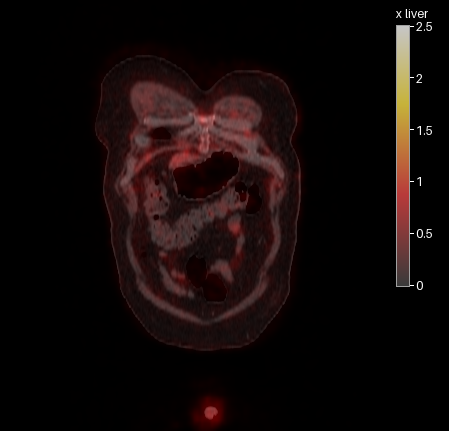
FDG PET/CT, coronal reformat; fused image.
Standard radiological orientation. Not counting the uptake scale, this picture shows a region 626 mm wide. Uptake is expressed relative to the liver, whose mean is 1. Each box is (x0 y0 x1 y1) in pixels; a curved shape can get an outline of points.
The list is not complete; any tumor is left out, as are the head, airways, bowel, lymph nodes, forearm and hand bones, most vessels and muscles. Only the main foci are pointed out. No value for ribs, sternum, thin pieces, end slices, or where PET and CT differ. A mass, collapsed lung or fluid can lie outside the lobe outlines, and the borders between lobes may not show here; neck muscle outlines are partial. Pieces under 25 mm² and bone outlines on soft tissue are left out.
The plane lies in the front part of the trunk.
[{"structure": "liver", "location": "(168 153 200 168)"}, {"structure": "right middle lobe", "location": "(154 128 169 136)"}, {"structure": "stomach", "location": "(172 150 240 199)", "uptake": "mean uptake 0.1 times the liver's"}, {"structure": "sternum", "location": "(194 116 214 143)"}]